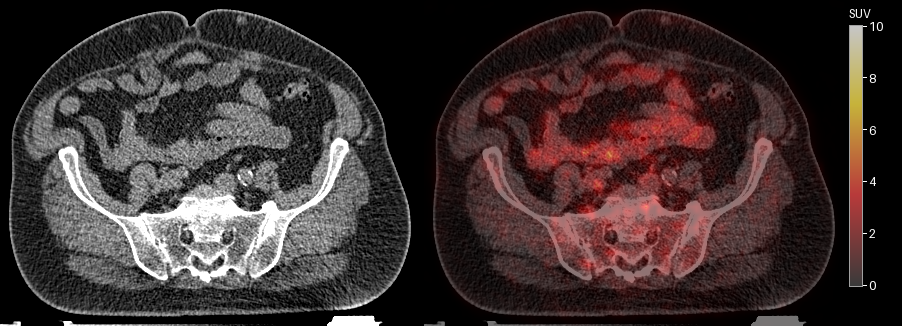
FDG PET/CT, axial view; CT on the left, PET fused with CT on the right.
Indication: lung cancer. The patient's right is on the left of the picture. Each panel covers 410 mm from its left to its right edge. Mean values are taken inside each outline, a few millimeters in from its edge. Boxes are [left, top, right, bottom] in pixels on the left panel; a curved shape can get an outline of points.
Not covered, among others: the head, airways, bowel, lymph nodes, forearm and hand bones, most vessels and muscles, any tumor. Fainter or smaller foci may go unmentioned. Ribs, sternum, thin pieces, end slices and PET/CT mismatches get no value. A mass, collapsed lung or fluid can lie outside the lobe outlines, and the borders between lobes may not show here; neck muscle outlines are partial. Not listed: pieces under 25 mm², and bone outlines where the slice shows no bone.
The slice passes through the pelvis.
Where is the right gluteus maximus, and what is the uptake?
At [67, 257, 144, 288]; SUVmean about 0.5.
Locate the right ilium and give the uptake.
Outline 67,146 75,147 81,180 94,200 117,215 140,215 163,260 161,267 166,279 159,279 139,267 122,226 74,193 59,157 59,151; SUVmean about 1.4.
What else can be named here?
Right gluteus medius: [42, 186, 129, 259]; SUVmean about 0.8
Left iliac artery: [238, 169, 252, 185]
Left gluteus maximus: [268, 254, 346, 287]; SUVmean about 0.6
Left gluteus medius: [285, 160, 367, 254]; SUVmean about 0.8
Left iliac vein: [216, 174, 238, 196]; SUVmean about 1.9
Right deep back muscles: [176, 272, 200, 288]; SUVmean about 1.1
Left iliopsoas: outline 324,146 329,151 329,166 323,185 312,196 292,205 282,205 276,197 277,191 262,188 254,182 256,169 269,161 277,167 279,192 300,186 310,176; SUVmean about 0.9
Left ilium: outline 336,137 346,141 347,151 329,191 287,223 277,262 264,273 251,276 254,252 258,250 258,240 264,233 273,206 279,211 289,211 306,203 321,190 330,166 330,146; SUVmean about 1.7
Left deep back muscles: [222, 277, 240, 287]
Right iliac vein: [159, 172, 175, 190]; SUVmean about 2.3
Sacrum: [142, 195, 272, 282]; SUVmean about 1.8
Right iliopsoas: [81, 164, 157, 213]; SUVmean about 1.1
Right iliac artery: [171, 167, 186, 177]